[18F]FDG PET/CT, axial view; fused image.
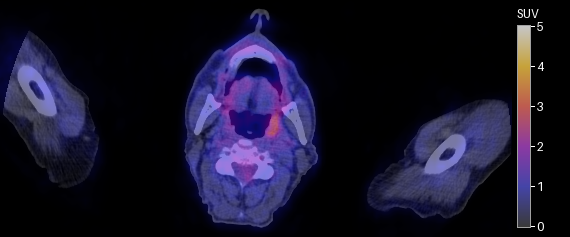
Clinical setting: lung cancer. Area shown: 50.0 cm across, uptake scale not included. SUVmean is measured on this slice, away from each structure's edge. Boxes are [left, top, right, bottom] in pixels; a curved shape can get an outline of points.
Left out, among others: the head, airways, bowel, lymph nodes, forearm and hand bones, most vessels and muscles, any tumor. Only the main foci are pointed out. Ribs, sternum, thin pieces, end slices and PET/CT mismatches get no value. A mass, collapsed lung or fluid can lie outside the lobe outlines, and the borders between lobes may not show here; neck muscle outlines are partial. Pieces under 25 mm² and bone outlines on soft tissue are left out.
Level of the middle cervical spine.
| Structure | Location | Uptake |
|---|---|---|
| left humerus | [423, 135, 464, 175] | SUVmean 0.6 |
| right humerus | [18, 66, 56, 116] | SUVmean 0.7 |
| cervical vertebrae (parts of two levels) | [240, 140, 250, 144] and [217, 145, 273, 179] | SUVmean 1.5 |
There is a focus of increased uptake at the level of the middle of the neck, left of the midline, in front of the spine (peak SUV 2.8 in this picture), at [269, 117, 277, 134].